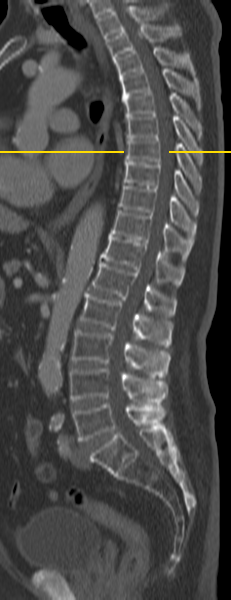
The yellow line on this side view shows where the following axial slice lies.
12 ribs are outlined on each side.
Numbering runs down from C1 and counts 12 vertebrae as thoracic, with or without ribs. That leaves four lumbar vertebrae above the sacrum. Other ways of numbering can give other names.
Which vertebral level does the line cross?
The line crosses the T7 vertebral body.
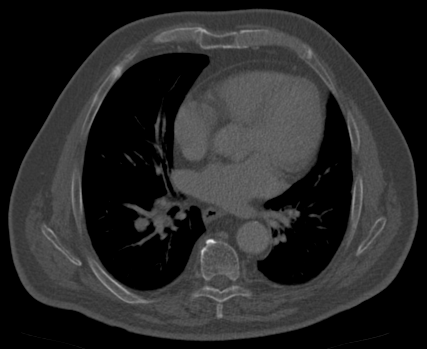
Axial CT, bone window.
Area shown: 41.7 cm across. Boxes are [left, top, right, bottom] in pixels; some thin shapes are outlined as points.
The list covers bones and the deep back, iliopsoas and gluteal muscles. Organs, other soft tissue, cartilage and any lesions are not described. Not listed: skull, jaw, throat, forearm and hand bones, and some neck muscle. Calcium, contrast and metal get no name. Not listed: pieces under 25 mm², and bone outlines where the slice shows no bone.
| Structure | Location |
|---|---|
| part of T6 | [217, 303, 222, 318] |
| T7 vertebra | [200, 240, 239, 281] and [188, 285, 253, 301] |
| left 5th rib | outline 304,44 312,49 314,59 323,67 334,86 335,93 302,57 305,52 |
| left 6th rib | [348, 115, 358, 153] |
| left 7th rib | [347, 178, 361, 245] |
| right 5th rib | outline 119,61 117,66 124,62 120,74 113,78 89,128 86,133 82,133 82,126 97,91 113,73 |
| right 6th rib | [71, 172, 81, 228] |
| right 7th rib | outline 90,260 95,261 122,288 144,300 153,300 152,302 127,302 121,299 96,276 |
| sternum | [198, 29, 238, 48] |
| left scapula | outline 379,218 383,218 385,221 381,230 361,252 357,253 359,246 |
| right scapula | outline 44,226 54,233 60,245 76,258 80,262 79,264 73,263 45,236 42,231 |
| left deep back muscles | [227, 300, 270, 316] |
| right deep back muscles | [164, 300, 212, 319] |